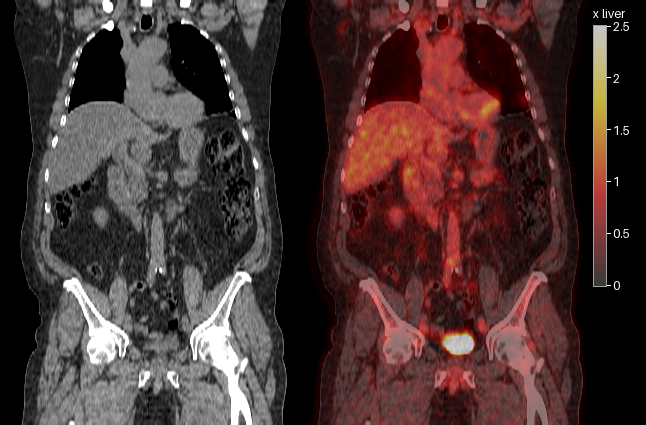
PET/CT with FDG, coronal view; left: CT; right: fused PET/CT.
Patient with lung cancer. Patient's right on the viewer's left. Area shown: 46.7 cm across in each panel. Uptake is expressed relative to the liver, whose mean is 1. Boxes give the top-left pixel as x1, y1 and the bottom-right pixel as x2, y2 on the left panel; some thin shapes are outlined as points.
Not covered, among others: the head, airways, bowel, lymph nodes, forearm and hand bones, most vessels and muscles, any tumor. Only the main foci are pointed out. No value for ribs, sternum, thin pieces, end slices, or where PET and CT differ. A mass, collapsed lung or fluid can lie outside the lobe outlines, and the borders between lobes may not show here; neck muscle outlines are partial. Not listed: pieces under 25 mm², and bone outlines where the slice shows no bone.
The plane lies in the middle of the trunk.
The bladder is at x1=145 y1=337 x2=178 y2=352, peak above the display maximum of 2.5 x liver. Right kidney: x1=93 y1=209 x2=108 y2=227. The liver is at x1=48 y1=103 x2=168 y2=193, here 1.0 times the whole liver's mean. Middle lobe of the right lung, x1=69 y1=81 x2=124 y2=108, about 0.3 x liver. Upper lobe of the left lung, x1=169 y1=25 x2=235 y2=115, about 0.3 x liver. Upper lobe of the right lung, x1=75 y1=31 x2=124 y2=83, about 0.3 x liver. Pancreas x1=125 y1=172 x2=147 y2=202 and x1=175 y1=166 x2=197 y2=186: about 0.7 x liver. Stomach with its contents x1=178 y1=128 x2=204 y2=165: about 0.6 x liver. The right lobe of the thyroid is at x1=135 y1=12 x2=139 y2=21. Heart muscle outline 175,91 190,91 191,94 196,94 203,103 204,111 193,127 167,127 161,121 160,112 169,122 188,122 189,119 194,118 196,106 193,100 187,99 186,96 177,96 176,99 170,99 170,94 174,94: about 0.8 x liver. Right atrium, x1=123 y1=91 x2=157 y2=124, about 0.7 x liver. Left ventricle, x1=158 y1=97 x2=195 y2=121, about 0.9 x liver. Aorta, x1=128 y1=37 x2=166 y2=105 and x1=151 y1=212 x2=163 y2=261, about 0.8 x liver. The left common iliac artery is at x1=158 y1=259 x2=165 y2=274. The left iliac artery is at x1=182 y1=316 x2=188 y2=321. The right common iliac artery is at x1=147 y1=259 x2=157 y2=283. The right iliac artery is at x1=125 y1=316 x2=130 y2=321. The left external iliac vein is at x1=182 y1=322 x2=191 y2=330. The right external iliac vein is at x1=124 y1=322 x2=131 y2=330. The portal or splenic vein is at x1=118 y1=141 x2=144 y2=174 and x1=173 y1=175 x2=178 y2=180, about 0.9 x liver. Pulmonary artery x1=150 y1=66 x2=166 y2=86: about 0.8 x liver. The left gluteus medius is at x1=242 y1=287 x2=267 y2=343, about 0.3 x liver. Right gluteus medius: x1=57 y1=306 x2=68 y2=333. Left gluteus minimus x1=232 y1=294 x2=246 y2=346: about 0.4 x liver. Right gluteus minimus, x1=68 y1=294 x2=81 y2=333, about 0.3 x liver. Left iliopsoas muscle x1=184 y1=269 x2=232 y2=324: about 0.3 x liver. The right iliopsoas muscle is at x1=84 y1=281 x2=126 y2=324 and x1=81 y1=369 x2=92 y2=383, about 0.3 x liver. Left iliac bone and acetabulum, outline 236,272 246,272 250,280 244,280 234,294 229,315 227,316 229,336 220,336 219,333 213,333 212,336 208,336 207,340 196,344 196,358 193,358 190,343 191,334 195,328 198,328 199,325 211,318 229,290, about 0.5 x liver. Left pubis: x1=167 y1=372 x2=178 y2=386. Right iliac bone and acetabulum, outline 71,278 76,278 81,290 91,305 94,306 98,315 109,325 115,325 116,328 120,328 126,334 127,349 124,355 119,355 119,347 116,343 109,343 108,340 92,340 81,303 75,294 64,286 65,281 70,281, about 0.5 x liver. Right pubis: x1=139 y1=369 x2=149 y2=386. Left clavicle: x1=181 y1=0 x2=189 y2=5. Right clavicle: x1=103 y1=0 x2=112 y2=11. Left femur, x1=199 y1=334 x2=251 y2=424, about 0.3 x liver. The right femur is at x1=87 y1=334 x2=115 y2=365 and x1=70 y1=422 x2=74 y2=424, about 0.3 x liver. Vertebra: x1=142 y1=0 x2=151 y2=2. Right ribs at x1=102 y1=22 x2=112 y2=30 and x1=87 y1=31 x2=93 y2=40 and x1=76 y1=47 x2=80 y2=55 and x1=73 y1=62 x2=77 y2=71 and x1=69 y1=78 x2=73 y2=86 and x1=65 y1=97 x2=69 y2=105 and x1=61 y1=116 x2=64 y2=124 and x1=52 y1=137 x2=57 y2=146 and x1=45 y1=169 x2=47 y2=180. Left ribs: x1=181 y1=19 x2=191 y2=24 and x1=200 y1=31 x2=207 y2=36 and x1=216 y1=44 x2=221 y2=52 and x1=220 y1=59 x2=225 y2=65 and x1=225 y1=75 x2=229 y2=83 and x1=230 y1=91 x2=233 y2=99 and x1=235 y1=106 x2=240 y2=118 and x1=243 y1=128 x2=247 y2=140 and x1=254 y1=159 x2=257 y2=168 and x1=255 y1=191 x2=258 y2=196.